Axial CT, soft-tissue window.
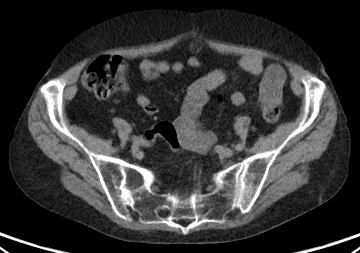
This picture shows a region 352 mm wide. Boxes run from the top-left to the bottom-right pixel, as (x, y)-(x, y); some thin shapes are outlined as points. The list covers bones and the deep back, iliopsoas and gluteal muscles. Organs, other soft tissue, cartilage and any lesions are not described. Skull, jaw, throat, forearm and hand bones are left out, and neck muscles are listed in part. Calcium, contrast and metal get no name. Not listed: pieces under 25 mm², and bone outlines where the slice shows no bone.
Pelvic level.
Left iliac bone at outline (309, 76) (324, 85) (317, 115) (278, 152) (254, 202) (248, 211) (241, 213) (236, 205) (241, 164) (279, 145) (299, 125) (307, 107) (303, 80). The right iliac bone is at outline (53, 80) (60, 81) (63, 86) (61, 116) (67, 128) (91, 151) (122, 162) (122, 177) (129, 200) (125, 219) (112, 208) (89, 156) (51, 122) (41, 88). The sacrum is at (123, 163)-(241, 233). Right paraspinal muscles: (148, 221)-(168, 228). Left gluteus maximus at outline (301, 168) (307, 171) (307, 179) (302, 185) (256, 211) (262, 196) (271, 186). Right gluteus maximus: outline (61, 171) (70, 173) (97, 193) (118, 220) (139, 227) (123, 225) (67, 189) (59, 178). Left gluteus medius at outline (326, 107) (332, 109) (334, 123) (323, 150) (267, 184) (277, 160) (315, 129). Right gluteus medius at outline (34, 117) (89, 166) (98, 186) (53, 160) (39, 147) (30, 130) (30, 121). Right gluteus minimus at (49, 124)-(63, 137). Left iliacus muscle at outline (303, 102) (305, 115) (294, 130) (269, 149) (252, 150) (259, 138) (293, 119). Left psoas muscle at (234, 117)-(250, 138). The right iliacus muscle is at (69, 125)-(114, 154). Right psoas muscle at (114, 120)-(130, 140).